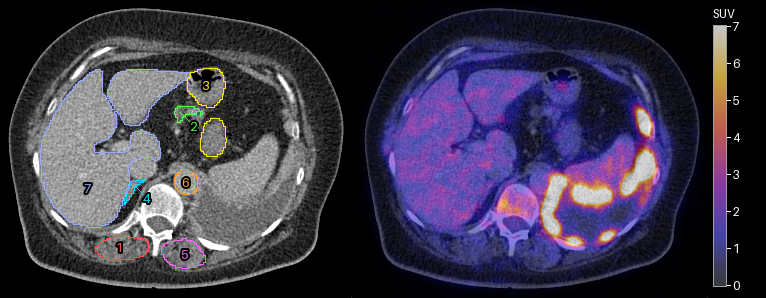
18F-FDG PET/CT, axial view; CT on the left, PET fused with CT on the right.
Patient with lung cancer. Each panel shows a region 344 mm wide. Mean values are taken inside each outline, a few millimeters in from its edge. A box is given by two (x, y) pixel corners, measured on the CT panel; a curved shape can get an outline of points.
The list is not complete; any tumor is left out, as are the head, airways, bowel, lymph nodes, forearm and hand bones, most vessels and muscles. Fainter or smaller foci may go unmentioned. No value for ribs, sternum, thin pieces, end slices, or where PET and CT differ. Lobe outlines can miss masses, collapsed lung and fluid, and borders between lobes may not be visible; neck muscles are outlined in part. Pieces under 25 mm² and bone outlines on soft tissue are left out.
Abdomen.
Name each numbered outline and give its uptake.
1: right deep back muscles, SUVmean 0.9
2: pancreas
3: stomach, SUVmean 1.4, below the liver
4: right adrenal gland
5: left deep back muscles, SUVmean 1.0
6: aorta, SUVmean 1.7, similar to the liver
7: liver, SUVmean 2.0
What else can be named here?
Spleen: (209, 135)-(277, 200); SUVmean 2.6 away from the focus, above the liver
Inferior vena cava: (129, 158)-(156, 179); SUVmean 1.5, below the liver
Portal and splenic vein: (110, 140)-(129, 151)
Vertebra: (141, 185)-(183, 255); SUVmean 3.4
Right ribs: (72, 66)-(82, 77) and (47, 100)-(56, 114) and (33, 154)-(39, 174) and (52, 211)-(66, 225) and (114, 212)-(138, 232)
Left ribs: (292, 126)-(297, 139) and (297, 169)-(302, 184) and (261, 220)-(279, 236) and (198, 238)-(225, 250)
An area of increased uptake lies at the edge of the spleen, covering (184, 173)-(256, 237); peak above SUV 7, the top of the scale.
There is also increased uptake at (263, 147)-(300, 196), (279, 106)-(296, 137), (242, 229)-(259, 242) and (208, 236)-(227, 245) (highest among them: peak above SUV 7, the top of the scale).